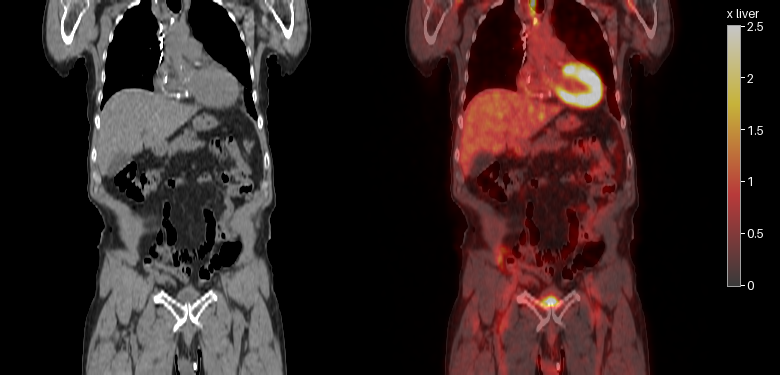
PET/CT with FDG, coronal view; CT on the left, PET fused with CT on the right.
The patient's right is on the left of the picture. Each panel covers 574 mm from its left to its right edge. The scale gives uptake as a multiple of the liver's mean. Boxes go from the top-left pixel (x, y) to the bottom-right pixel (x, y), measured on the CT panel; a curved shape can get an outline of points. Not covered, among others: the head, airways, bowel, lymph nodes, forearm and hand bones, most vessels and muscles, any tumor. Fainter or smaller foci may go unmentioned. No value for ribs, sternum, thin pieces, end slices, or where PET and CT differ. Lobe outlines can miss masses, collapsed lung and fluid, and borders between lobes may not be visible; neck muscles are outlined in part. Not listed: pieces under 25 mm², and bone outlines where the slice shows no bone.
The plane lies in the middle of the trunk.
Urinary bladder (177, 287) to (198, 302): peak over 2.5 x liver, where the scale ends. The gallbladder is at (107, 150) to (132, 174), mean uptake 0.3 times the liver's. Liver, (97, 87) to (197, 174), mean uptake on this slice 1.0 times the whole liver's mean. The left lower lobe is at (248, 109) to (255, 118). Right lower lobe: (102, 97) to (107, 105). Right middle lobe (103, 59) to (157, 99): mean uptake 0.2 times the liver's. Left upper lobe outline (192, 0) (211, 0) (212, 3) (217, 3) (222, 9) (226, 9) (226, 15) (237, 28) (237, 33) (249, 62) (249, 93) (251, 94) (254, 108) (247, 108) (244, 99) (246, 87) (240, 80) (240, 75) (237, 74) (236, 69) (230, 65) (229, 61) (222, 61) (221, 58) (215, 58) (214, 55) (211, 55) (204, 46) (203, 41) (198, 40) (198, 37) (195, 36) (194, 28) (189, 18): mean uptake 0.3 times the liver's. Right upper lobe (107, 0) to (159, 65): mean uptake 0.2 times the liver's. Pancreas, (168, 131) to (204, 155), mean uptake 0.5 times the liver's. The stomach is at (193, 112) to (217, 130) and (156, 141) to (167, 155), mean uptake 0.7 times the liver's. The myocardium is at outline (208, 62) (216, 62) (217, 66) (226, 69) (227, 72) (231, 72) (233, 77) (236, 78) (238, 93) (236, 102) (233, 105) (226, 105) (225, 108) (213, 108) (212, 105) (201, 105) (200, 102) (196, 102) (195, 99) (189, 96) (186, 90) (187, 84) (192, 91) (196, 91) (199, 97) (202, 97) (203, 100) (210, 100) (211, 103) (221, 103) (222, 100) (229, 100) (232, 96) (231, 81) (221, 71) (203, 71) (202, 74) (199, 74) (197, 69) (207, 66), mean uptake 2.4 times the liver's. Right atrium, (153, 66) to (184, 96), mean uptake 0.9 times the liver's. Left ventricle (187, 72) to (231, 102): mean uptake 1.5 times the liver's. The aorta is at (167, 25) to (190, 77), mean uptake 0.8 times the liver's. Left external iliac or femoral artery: (221, 275) to (228, 283). Right external iliac or femoral artery at (147, 275) to (152, 280). Left external iliac or femoral vein: (221, 281) to (226, 293). The right external iliac or femoral vein is at (147, 281) to (153, 290). Pulmonary artery, (183, 41) to (201, 61), mean uptake 0.7 times the liver's. The left iliopsoas is at (229, 262) to (261, 308), mean uptake 0.2 times the liver's. Right iliopsoas, (111, 262) to (145, 324), mean uptake 0.4 times the liver's. Left pubic bone, (189, 291) to (216, 324), mean uptake 0.5 times the liver's. Right pubic bone, outline (162, 291) (172, 300) (175, 300) (176, 303) (185, 306) (186, 318) (183, 324) (178, 325) (176, 330) (174, 330) (174, 325) (177, 324) (177, 319) (173, 312) (163, 302) (155, 302) (154, 297) (157, 294) (161, 294), mean uptake 0.7 times the liver's. The left humerus is at (265, 0) to (293, 40), mean uptake 0.3 times the liver's. Right humerus, (61, 0) to (89, 43), mean uptake 0.4 times the liver's. Right ribs: (129, 0) to (138, 8) and (116, 16) to (121, 24) and (109, 34) to (112, 40) and (103, 53) to (106, 58) and (102, 72) to (104, 80) and (98, 91) to (102, 102) and (96, 116) to (99, 127) and (92, 150) to (95, 161). The left ribs are at (213, 0) to (220, 5) and (228, 12) to (234, 21) and (240, 34) to (243, 40) and (246, 47) to (249, 55) and (250, 69) to (253, 80) and (253, 91) to (255, 102) and (258, 116) to (261, 127) and (265, 153) to (268, 168).
Increased uptake in or close to the urinary bladder lies at (181, 297) to (193, 305); peak over 2.5 x liver, where the scale ends.
There is a focus of increased uptake in the chest, near the midline (peak over 2.5 x liver, where the scale ends), at (166, 0) to (173, 15). Focal uptake in the chest, near the midline, next to the aorta, at (171, 19) to (174, 24): peak uptake 1.5 times the liver's mean.